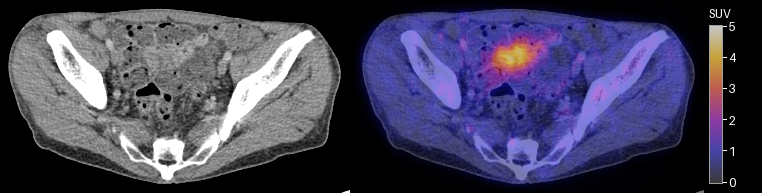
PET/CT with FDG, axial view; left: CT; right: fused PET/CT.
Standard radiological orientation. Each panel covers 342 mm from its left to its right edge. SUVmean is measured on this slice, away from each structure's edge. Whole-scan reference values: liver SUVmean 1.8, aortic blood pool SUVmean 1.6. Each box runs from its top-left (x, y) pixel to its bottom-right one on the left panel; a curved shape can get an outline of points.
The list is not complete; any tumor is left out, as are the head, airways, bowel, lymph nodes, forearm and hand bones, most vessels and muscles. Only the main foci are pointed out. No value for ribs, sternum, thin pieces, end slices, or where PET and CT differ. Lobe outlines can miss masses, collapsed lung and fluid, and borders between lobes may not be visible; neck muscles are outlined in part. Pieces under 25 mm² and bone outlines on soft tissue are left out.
Pelvis.
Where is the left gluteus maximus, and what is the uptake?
Outline (284, 120) (306, 120) (309, 128) (297, 138) (253, 148) (220, 167) (209, 167) (213, 154) (250, 129); mean SUV 0.7.
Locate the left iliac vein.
At (218, 59) to (226, 75).
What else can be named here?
Right gluteus minimus: outline (33, 37) (45, 42) (55, 67) (74, 86) (80, 99) (59, 90) (42, 70) (30, 41); mean SUV 0.8
Left iliac artery: (224, 51) to (231, 59)
Left iliac bone: outline (304, 31) (311, 32) (312, 38) (297, 52) (282, 81) (236, 119) (228, 136) (221, 138) (219, 133) (236, 85) (259, 71) (284, 42); mean SUV 1.3
Right gluteus medius: outline (21, 46) (29, 49) (41, 76) (69, 102) (85, 111) (89, 121) (38, 107) (24, 95) (15, 73) (15, 54); mean SUV 0.8
Left gluteus medius: (252, 57) to (328, 121); mean SUV 0.8
Right gluteus maximus: outline (35, 106) (111, 140) (122, 148) (129, 164) (119, 164) (102, 153) (53, 138) (36, 121) (33, 115); mean SUV 0.6
Sacrum: outline (213, 134) (217, 134) (217, 147) (205, 162) (176, 168) (169, 179) (163, 178) (154, 165) (133, 161) (121, 144) (121, 136) (125, 136) (139, 153) (151, 159) (156, 140) (175, 139) (183, 143) (182, 158) (188, 160); mean SUV 0.9
Right paraspinal muscles: (147, 166) to (157, 173)
Left gluteus minimus: outline (309, 43) (317, 48) (317, 56) (305, 78) (280, 95) (263, 101) (264, 94) (289, 75) (301, 48); mean SUV 0.8
Left paraspinal muscles: (183, 169) to (189, 173)
Right iliac bone: (47, 31) to (106, 107); mean SUV 1.0
Right iliopsoas muscle: outline (52, 19) (63, 20) (97, 40) (105, 49) (102, 67) (93, 67) (60, 30) (50, 28) (47, 22); mean SUV 0.9
Right iliac vein: (110, 48) to (122, 64)
Left iliopsoas muscle: outline (284, 28) (292, 29) (294, 35) (276, 48) (262, 65) (246, 76) (233, 73) (230, 67) (233, 56) (249, 51); mean SUV 0.9
Right iliac artery: (106, 39) to (112, 48)
Further areas of uptake in the abdomen or pelvis: (149, 48) to (169, 62); SUV up to 4.6 here.